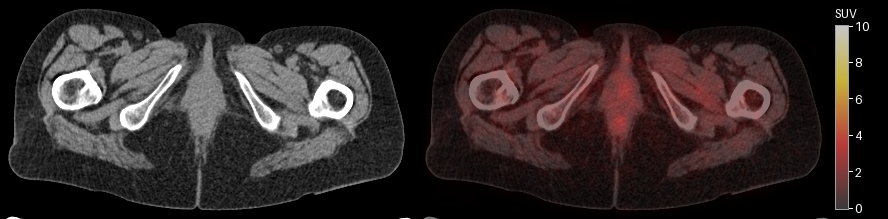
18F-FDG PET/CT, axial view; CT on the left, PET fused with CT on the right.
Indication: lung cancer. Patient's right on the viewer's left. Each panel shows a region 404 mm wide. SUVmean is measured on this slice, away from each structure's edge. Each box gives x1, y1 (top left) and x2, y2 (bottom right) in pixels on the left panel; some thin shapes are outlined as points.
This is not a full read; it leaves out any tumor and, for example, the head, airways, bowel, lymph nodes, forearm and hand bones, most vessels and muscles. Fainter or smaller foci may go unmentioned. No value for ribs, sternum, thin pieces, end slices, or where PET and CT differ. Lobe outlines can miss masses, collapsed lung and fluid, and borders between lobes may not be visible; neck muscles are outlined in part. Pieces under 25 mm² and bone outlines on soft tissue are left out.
Pelvic level.
Structures:
Left gluteus maximus: x1=256 y1=129 x2=346 y2=175; SUVmean 0.8
Right gluteus maximus: x1=48 y1=117 x2=147 y2=169; SUVmean 0.7
Right iliopsoas: x1=91 y1=65 x2=98 y2=73
Left inferior pubic (ischiopubic) ramus and ischium: outline 235,72 247,79 254,94 279,118 276,129 268,130 261,126 248,98 241,91; SUVmean 1.3
Right inferior pubic (ischiopubic) ramus and ischium: outline 174,65 181,67 176,77 156,99 144,123 138,129 123,126 120,123 123,108 144,101; SUVmean 1.2
Left femur: x1=308 y1=80 x2=352 y2=119; SUVmean 1.2
Right femur: x1=52 y1=70 x2=101 y2=109; SUVmean 1.1